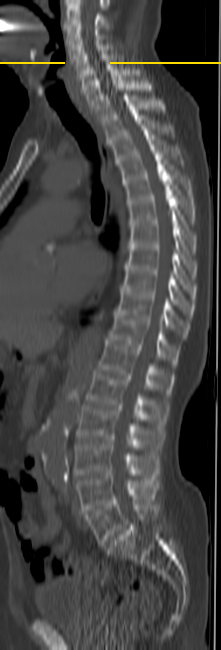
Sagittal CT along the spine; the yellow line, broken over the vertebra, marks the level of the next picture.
The line runs through the body of C5.
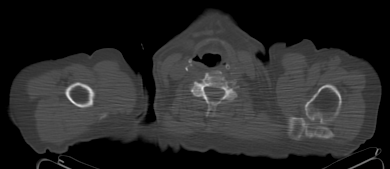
CT, axial slice, bone window.
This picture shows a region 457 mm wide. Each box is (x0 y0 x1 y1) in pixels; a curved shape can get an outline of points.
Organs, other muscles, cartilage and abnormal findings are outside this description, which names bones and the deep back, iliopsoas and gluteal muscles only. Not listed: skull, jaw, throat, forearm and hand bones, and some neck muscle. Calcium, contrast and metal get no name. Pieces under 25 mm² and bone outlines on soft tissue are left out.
C5 vertebra: outline 205,74 219,76 229,82 235,81 234,85 238,87 233,90 236,96 232,100 223,99 214,110 208,111 214,114 212,116 206,115 208,104 205,99 191,91 192,84 201,83. Left clavicle: (289 117 304 137). Left humerus at (305 83 341 124). The right humerus is at (65 82 94 108). Left scapula: (304 119 332 138). Left deep back muscles (part) at (221 108 231 122).